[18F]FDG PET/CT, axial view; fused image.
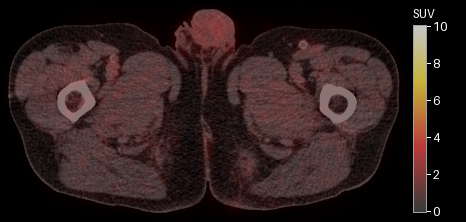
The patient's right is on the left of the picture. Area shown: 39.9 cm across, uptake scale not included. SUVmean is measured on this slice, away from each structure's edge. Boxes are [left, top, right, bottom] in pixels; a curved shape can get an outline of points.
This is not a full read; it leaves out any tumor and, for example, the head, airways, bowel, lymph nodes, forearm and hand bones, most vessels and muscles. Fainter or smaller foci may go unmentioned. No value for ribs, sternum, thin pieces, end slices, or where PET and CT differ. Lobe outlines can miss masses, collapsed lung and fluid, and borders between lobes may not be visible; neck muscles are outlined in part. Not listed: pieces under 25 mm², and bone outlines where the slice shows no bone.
Upper thighs.
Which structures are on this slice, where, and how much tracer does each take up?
Anatomy and uptake:
- Left gluteus maximus: [265, 133, 349, 192]; SUVmean about 0.6
- Right gluteus maximus: [62, 133, 160, 194]; SUVmean about 0.6
- Left femur: [320, 84, 356, 123]; SUVmean about 0.7
- Right femur: [57, 80, 94, 121]; SUVmean about 0.9